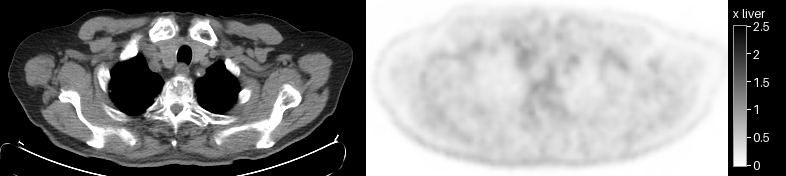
PET/CT with FDG, axial slice; left: CT; right: PET, darker meaning more uptake.
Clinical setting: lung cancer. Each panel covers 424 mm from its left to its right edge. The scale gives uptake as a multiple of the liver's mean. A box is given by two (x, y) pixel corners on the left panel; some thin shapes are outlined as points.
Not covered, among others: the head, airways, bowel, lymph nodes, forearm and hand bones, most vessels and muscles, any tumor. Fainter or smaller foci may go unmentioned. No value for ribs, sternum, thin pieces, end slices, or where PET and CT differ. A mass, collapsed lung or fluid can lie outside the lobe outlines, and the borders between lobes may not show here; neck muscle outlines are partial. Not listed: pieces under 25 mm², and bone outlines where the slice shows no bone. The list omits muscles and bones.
The slice passes through the thoracic inlet.
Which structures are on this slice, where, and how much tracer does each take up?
Structures:
Left upper lobe: (196, 62)-(238, 113); mean uptake 0.2 times the liver's
Right upper lobe: (111, 55)-(162, 115); mean uptake 0.2 times the liver's
Left thyroid lobe: (188, 43)-(206, 61)
Right thyroid lobe: (161, 39)-(180, 67); mean uptake 0.7 times the liver's